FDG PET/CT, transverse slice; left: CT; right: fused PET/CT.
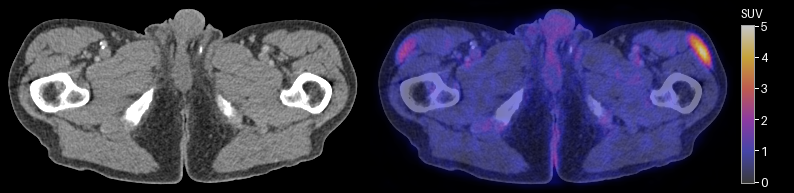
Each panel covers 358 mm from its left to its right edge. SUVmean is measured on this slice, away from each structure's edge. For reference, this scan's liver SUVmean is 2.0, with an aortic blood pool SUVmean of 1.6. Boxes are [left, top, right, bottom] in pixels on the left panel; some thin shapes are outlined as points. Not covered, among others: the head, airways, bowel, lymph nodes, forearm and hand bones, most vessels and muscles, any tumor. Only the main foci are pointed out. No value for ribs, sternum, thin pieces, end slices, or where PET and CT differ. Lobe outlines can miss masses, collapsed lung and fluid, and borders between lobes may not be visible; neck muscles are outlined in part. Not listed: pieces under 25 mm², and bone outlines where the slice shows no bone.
Pelvis.
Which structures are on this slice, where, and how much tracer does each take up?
Left gluteus maximus [219, 120, 313, 170]: SUVmean 0.7. The right gluteus maximus is at [52, 120, 152, 170], SUVmean 0.7. The left inferior pubic (ischiopubic) ramus and ischium are at [217, 95, 233, 116]. Right inferior pubic (ischiopubic) ramus and ischium, [125, 89, 153, 124], SUVmean 0.8. Left femur, [280, 73, 331, 113], SUVmean 0.7. Right femur, [29, 72, 88, 112], SUVmean 0.7.
There is also increased uptake at [328, 45, 336, 58] (peak SUV 4.8 in this picture), outside the named organs.